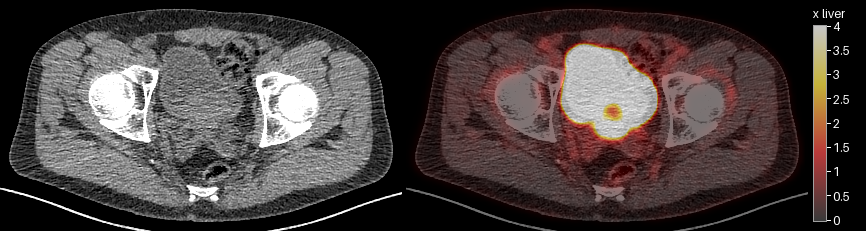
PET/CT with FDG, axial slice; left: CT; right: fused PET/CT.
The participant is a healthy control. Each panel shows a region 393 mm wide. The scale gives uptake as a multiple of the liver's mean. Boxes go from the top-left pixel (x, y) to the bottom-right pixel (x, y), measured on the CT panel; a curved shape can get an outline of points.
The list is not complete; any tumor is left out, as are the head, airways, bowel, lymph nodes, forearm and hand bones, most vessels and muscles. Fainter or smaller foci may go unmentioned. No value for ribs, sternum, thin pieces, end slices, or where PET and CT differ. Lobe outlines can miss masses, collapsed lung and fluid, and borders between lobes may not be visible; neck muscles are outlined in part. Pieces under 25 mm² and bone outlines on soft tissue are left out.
Pelvis.
Outlined structures:
Bladder: (160, 47) to (241, 129); peak above the display maximum of 4 x liver
Left external iliac or femoral artery: (271, 46) to (283, 56)
Right external iliac or femoral artery: (133, 40) to (143, 50)
Left external iliac or femoral vein: (257, 54) to (270, 70)
Right external iliac or femoral vein: (142, 46) to (155, 62)
Left gluteus maximus: (224, 142) to (367, 205); about 0.2 x liver
Right gluteus maximus: (39, 137) to (178, 204); about 0.2 x liver
Left gluteus medius: (327, 77) to (367, 148); about 0.3 x liver
Right gluteus medius: (37, 66) to (70, 136); about 0.3 x liver
Left gluteus minimus: outline (336, 72) (341, 72) (344, 81) (340, 117) (323, 136) (311, 136) (327, 114) (336, 90); about 0.2 x liver
Right gluteus minimus: outline (68, 88) (72, 88) (79, 105) (95, 121) (99, 130) (85, 127) (68, 110) (65, 104) (65, 92); about 0.3 x liver
Left iliopsoas muscle: (271, 45) to (320, 73); about 0.3 x liver
Right iliopsoas muscle: (94, 39) to (135, 65); about 0.3 x liver
Left iliac bone and acetabulum: (256, 71) to (310, 147); about 0.2 x liver
Right pelvic bone around the acetabulum: (102, 65) to (157, 142); about 0.3 x liver
Sacrum: (188, 186) to (216, 199)
Left femur: (277, 83) to (318, 121); about 0.1 x liver
Right femur: (88, 71) to (134, 118); about 0.2 x liver